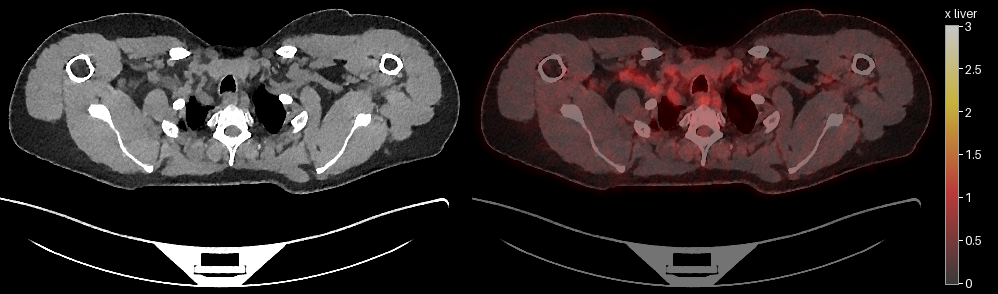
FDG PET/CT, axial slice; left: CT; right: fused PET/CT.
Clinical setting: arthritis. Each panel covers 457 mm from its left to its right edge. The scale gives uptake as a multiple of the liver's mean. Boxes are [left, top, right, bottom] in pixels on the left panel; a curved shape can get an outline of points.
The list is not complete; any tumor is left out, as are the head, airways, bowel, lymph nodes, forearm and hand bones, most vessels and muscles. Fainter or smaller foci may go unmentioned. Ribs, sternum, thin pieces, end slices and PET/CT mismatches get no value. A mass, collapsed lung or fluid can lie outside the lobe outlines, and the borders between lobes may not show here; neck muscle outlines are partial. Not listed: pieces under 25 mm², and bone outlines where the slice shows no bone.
Lower neck and top of the chest.
Anatomy and uptake:
Left upper lobe: [252, 85, 291, 135]; mean uptake 0.2 times the liver's
Right upper lobe: [174, 94, 213, 133]
Left thyroid lobe: [231, 63, 247, 78]
Right thyroid lobe: [213, 65, 230, 76]
Left deep back muscles: [238, 143, 267, 164]; mean uptake 0.4 times the liver's
Right deep back muscles: [196, 141, 227, 164]; mean uptake 0.4 times the liver's
Left clavicle: [274, 45, 295, 56]
Right clavicle: [171, 47, 193, 58]
Left humerus: [382, 53, 404, 75]; mean uptake 0.2 times the liver's
Right humerus: [65, 54, 92, 81]; mean uptake 0.2 times the liver's
Left scapula: outline 358,116 370,117 367,127 355,130 338,161 327,170 319,171 342,152
Right scapula: outline 91,106 106,108 122,147 137,162 150,166 152,170 143,170 122,152 113,129 91,116
Vertebra: [213, 111, 251, 164]
Right ribs: [173, 98, 184, 110] and [207, 115, 216, 125] and [161, 121, 179, 136]
Left ribs: [279, 94, 291, 103] and [290, 112, 306, 131]